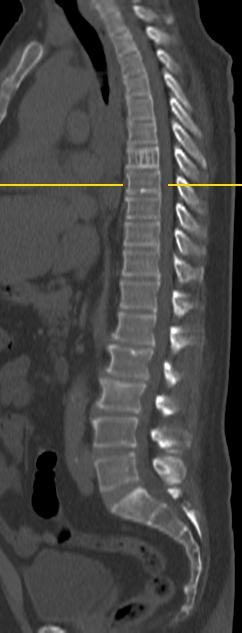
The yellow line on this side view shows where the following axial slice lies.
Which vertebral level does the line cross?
Level: T8.
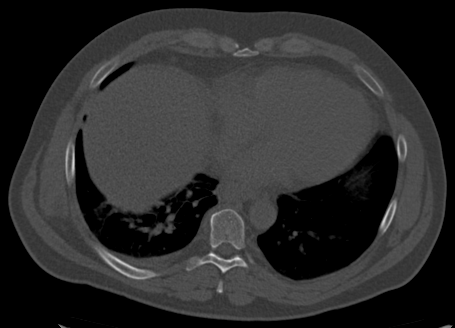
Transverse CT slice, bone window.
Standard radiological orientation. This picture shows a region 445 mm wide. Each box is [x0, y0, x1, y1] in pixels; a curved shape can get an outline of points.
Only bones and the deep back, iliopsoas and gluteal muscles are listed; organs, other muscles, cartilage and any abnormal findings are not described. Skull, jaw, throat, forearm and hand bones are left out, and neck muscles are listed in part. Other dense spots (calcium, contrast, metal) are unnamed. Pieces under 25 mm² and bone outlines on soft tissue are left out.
On this slice:
- Part of T7: [217, 281, 222, 292]
- T8 vertebra: [211, 208, 243, 249] and [186, 252, 247, 271]
- Left 6th rib: [358, 71, 382, 97]
- Left 7th rib: [397, 136, 405, 161]
- Left 8th rib: [380, 201, 396, 234]
- Right 6th rib: [89, 61, 116, 87]
- Right 7th rib: [66, 142, 74, 184]
- Right 8th rib: outline 97,248 132,267 161,273 148,278 127,277 107,263
- Sternum: [233, 47, 257, 56]
- Left deep back muscles: [228, 270, 276, 298]
- Right deep back muscles: [167, 267, 216, 292]